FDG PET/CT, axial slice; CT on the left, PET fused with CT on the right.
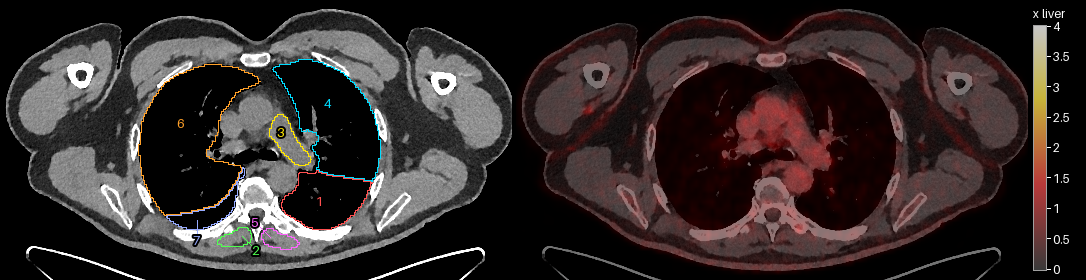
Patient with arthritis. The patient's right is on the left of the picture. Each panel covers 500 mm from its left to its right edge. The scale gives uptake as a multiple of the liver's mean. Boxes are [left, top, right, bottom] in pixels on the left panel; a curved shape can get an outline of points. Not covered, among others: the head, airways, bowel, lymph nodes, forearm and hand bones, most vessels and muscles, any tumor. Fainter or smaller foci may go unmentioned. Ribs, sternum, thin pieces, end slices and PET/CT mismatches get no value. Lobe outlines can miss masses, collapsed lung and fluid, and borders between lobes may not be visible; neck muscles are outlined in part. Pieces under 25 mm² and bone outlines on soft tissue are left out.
Chest.
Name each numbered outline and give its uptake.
1: lower lobe of the left lung, about 0.2 x liver
2: right paraspinal muscles, about 0.3 x liver
3: pulmonary artery, about 0.8 x liver
4: upper lobe of the left lung, about 0.2 x liver
5: left paraspinal muscles, about 0.3 x liver
6: upper lobe of the right lung, about 0.2 x liver
7: lower lobe of the right lung
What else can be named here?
Aorta: [239, 95, 272, 126] and [269, 164, 297, 192]; about 0.9 x liver
Left humerus: [431, 70, 456, 94]; about 0.1 x liver
Right humerus: [67, 61, 92, 86]; about 0.1 x liver
Left scapula: outline 405,193 409,195 409,201 397,217 379,230 379,224 388,208; about 0.5 x liver
Right scapula: outline 103,185 108,185 117,193 131,226 127,226 126,222 110,206 101,190
Sternum: [240, 53, 269, 66]
Vertebrae (parts of two levels): outline 241,195 256,199 271,195 269,212 284,222 289,232 282,233 271,223 264,223 265,211 258,206 248,211 249,223 242,221 232,232 222,232 241,217 244,207 and [252, 227, 260, 246]
Right ribs: [157, 62, 191, 87] and [131, 125, 139, 159] and [138, 185, 153, 212] and outline 237,200 241,204 240,213 219,235 196,239 183,239 175,235 175,230 199,231 219,223 233,212
Left ribs: [316, 54, 348, 75] and [374, 110, 385, 141] and [371, 173, 382, 201] and outline 276,199 285,215 306,228 318,231 340,227 350,229 336,239 298,235 273,213